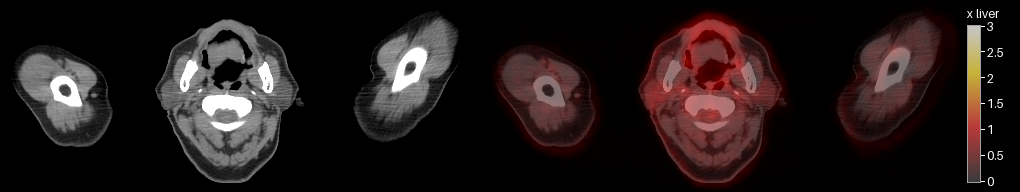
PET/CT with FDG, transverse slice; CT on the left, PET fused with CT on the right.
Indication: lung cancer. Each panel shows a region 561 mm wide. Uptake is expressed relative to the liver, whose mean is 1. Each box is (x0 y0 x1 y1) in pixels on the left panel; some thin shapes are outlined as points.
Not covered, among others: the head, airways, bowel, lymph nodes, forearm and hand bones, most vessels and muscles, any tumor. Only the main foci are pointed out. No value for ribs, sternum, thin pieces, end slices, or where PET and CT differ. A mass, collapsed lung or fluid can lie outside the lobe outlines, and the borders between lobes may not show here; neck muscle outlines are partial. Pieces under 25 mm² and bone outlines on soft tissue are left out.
Level of the upper cervical spine.
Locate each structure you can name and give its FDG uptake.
Outlined structures:
Left humerus: (392 48 425 91); mean uptake 0.2 times the liver's
Right humerus: (51 76 80 106); mean uptake 0.2 times the liver's
Cervical vertebrae (parts of two levels): (203 96 249 115) and (213 122 241 130); mean uptake 0.6 times the liver's